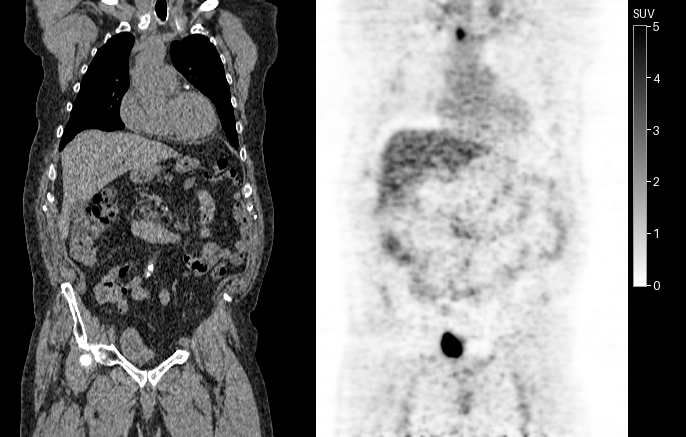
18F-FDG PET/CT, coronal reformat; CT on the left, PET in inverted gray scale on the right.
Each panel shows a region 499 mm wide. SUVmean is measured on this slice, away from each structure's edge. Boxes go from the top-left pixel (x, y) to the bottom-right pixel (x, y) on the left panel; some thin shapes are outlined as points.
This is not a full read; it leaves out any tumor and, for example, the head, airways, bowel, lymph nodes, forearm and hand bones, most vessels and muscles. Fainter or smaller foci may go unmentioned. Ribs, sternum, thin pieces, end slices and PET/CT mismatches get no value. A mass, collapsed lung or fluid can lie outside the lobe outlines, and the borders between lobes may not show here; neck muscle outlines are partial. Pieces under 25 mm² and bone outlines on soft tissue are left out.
The plane lies in the front part of the trunk.
Structures:
Urinary bladder: (120, 328) to (154, 363); peak above SUV 5, the top of the scale
Gallbladder: (69, 199) to (87, 220); SUVmean 1.5
Liver: outline (89, 129) (97, 129) (107, 133) (112, 131) (135, 133) (151, 141) (170, 146) (178, 155) (161, 158) (147, 168) (133, 168) (132, 170) (118, 173) (103, 187) (99, 188) (97, 192) (94, 192) (88, 200) (75, 198) (68, 208) (67, 235) (64, 239) (61, 239) (59, 237) (59, 219) (63, 200) (62, 150) (66, 144) (77, 136) (77, 133) (88, 131); SUVmean 2.7
Right lower lobe: outline (70, 116) (89, 118) (112, 128) (123, 128) (116, 128) (115, 130) (83, 128) (82, 130) (77, 130) (59, 149) (63, 131); SUVmean 0.3
Right middle lobe: (70, 79) to (128, 127); SUVmean 0.6
Left upper lobe: (171, 34) to (237, 147); SUVmean 0.4
Right upper lobe: (82, 32) to (133, 83); SUVmean 0.5
Pancreas: (140, 204) to (152, 218) and (157, 173) to (172, 181)
Stomach: (129, 165) to (160, 183) and (175, 156) to (199, 172); SUVmean 1.3
Left thyroid lobe: (168, 6) to (173, 18)
Right thyroid lobe: (149, 6) to (160, 23)
Myocardium: outline (185, 90) (201, 92) (212, 103) (217, 123) (210, 134) (201, 138) (190, 138) (189, 140) (176, 138) (161, 121) (159, 116) (171, 116) (177, 127) (188, 133) (198, 133) (210, 127) (212, 120) (208, 107) (199, 97) (185, 98) (175, 108) (171, 108) (168, 100) (169, 96) (174, 92) (184, 92); SUVmean 1.4
Right atrium: (119, 88) to (154, 132); SUVmean 1.5
Left ventricle: (159, 98) to (211, 132); SUVmean 1.4
Right ventricle: (151, 118) to (175, 138); SUVmean 1.5
Aorta: (132, 41) to (165, 110) and (153, 251) to (157, 258); SUVmean 1.9
Left external iliac or femoral artery: (180, 338) to (187, 340)
Right common iliac artery: (143, 263) to (152, 277)
Right iliac artery: (108, 326) to (114, 335)
Left external iliac or femoral vein: (178, 339) to (187, 346)
Right external iliac or femoral vein: (108, 334) to (114, 340)
Pulmonary artery: (155, 66) to (175, 91); SUVmean 1.9
Right gluteus minimus: (59, 298) to (70, 340); SUVmean 0.7
Left iliopsoas: (191, 298) to (226, 380); SUVmean 0.7
Right iliopsoas: (77, 300) to (105, 340) and (65, 368) to (88, 393); SUVmean 0.6
Left pubic bone: outline (178, 349) (180, 351) (188, 351) (185, 361) (173, 363) (165, 369) (165, 372) (160, 375) (154, 385) (149, 383) (147, 373) (159, 366) (161, 362) (167, 360); SUVmean 1.4
Left ilium: (224, 293) to (230, 301)
Right ilium, acetabulum and pubic bone: outline (65, 281) (69, 283) (72, 289) (87, 342) (91, 345) (96, 345) (97, 343) (109, 345) (111, 343) (133, 368) (145, 371) (146, 380) (142, 385) (136, 382) (126, 369) (118, 363) (113, 363) (112, 365) (99, 363) (90, 350) (85, 350) (79, 346) (73, 333) (73, 315) (61, 288) (62, 283); SUVmean 0.9
Left clavicle: (200, 0) to (217, 10); SUVmean 0.9
Right clavicle: (138, 13) to (149, 29) and (101, 0) to (116, 5)
Right femur: (79, 353) to (91, 367)
Right ribs: (115, 23) to (128, 33) and (104, 34) to (109, 42) and (91, 49) to (95, 55) and (82, 66) to (86, 72) and (74, 83) to (79, 91) and (66, 103) to (71, 110) and (57, 126) to (62, 136) and (49, 163) to (54, 177) and (47, 193) to (52, 200)
Left ribs: (191, 24) to (207, 35) and (210, 38) to (215, 44) and (220, 54) to (224, 63) and (226, 73) to (231, 83) and (230, 98) to (235, 106) and (236, 122) to (241, 130) and (240, 146) to (245, 158) and (244, 184) to (250, 196)
On PET there is increased uptake at (125, 332) to (145, 357), in or next to the urinary bladder (peak above SUV 5, the top of the scale).
Focal uptake in the chest, right of the midline, next to the right clavicle, at (140, 28) to (148, 40): peak above SUV 5, the top of the scale.